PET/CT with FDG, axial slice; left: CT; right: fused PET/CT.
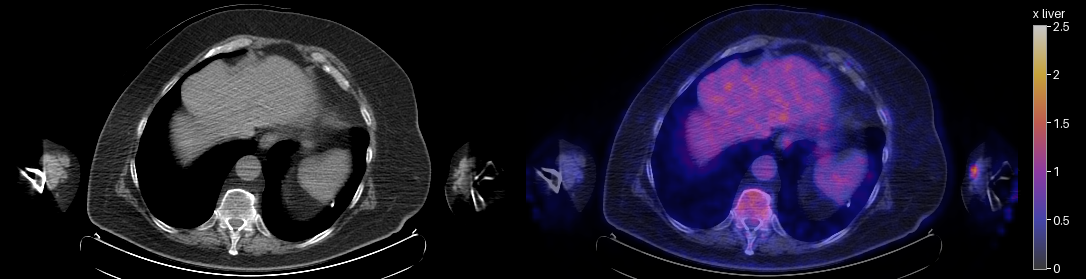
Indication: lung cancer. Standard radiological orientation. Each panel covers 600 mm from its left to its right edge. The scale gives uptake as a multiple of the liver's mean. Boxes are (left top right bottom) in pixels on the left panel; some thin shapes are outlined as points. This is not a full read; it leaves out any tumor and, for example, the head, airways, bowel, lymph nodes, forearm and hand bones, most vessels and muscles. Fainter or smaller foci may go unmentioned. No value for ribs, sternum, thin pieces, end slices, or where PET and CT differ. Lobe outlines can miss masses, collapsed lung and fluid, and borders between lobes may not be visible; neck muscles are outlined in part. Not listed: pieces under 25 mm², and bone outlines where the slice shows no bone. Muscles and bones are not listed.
Lower chest and upper abdomen.
[{"structure": "liver", "location": "(174 56 315 157)", "uptake": "mean uptake on this slice 0.9 times the whole liver's mean"}, {"structure": "lower lobe of the left lung", "location": "outline 356,129 364,130 368,134 368,143 365,148 363,174 350,201 327,228 313,236 293,241 276,236 266,224 262,212 262,194 266,187 262,166 268,160 270,149 283,140 292,142 293,148 284,158 282,172 279,174 277,198 283,214 289,220 302,224 315,220 332,208 355,173", "uptake": "about 0.3 x liver"}, {"structure": "lower lobe of the right lung", "location": "outline 179,80 182,81 179,83 177,99 163,128 163,146 174,169 191,170 207,153 223,144 246,140 255,143 254,151 239,156 224,176 213,211 208,218 194,227 186,228 166,223 151,211 143,197 136,169 139,143 147,121 157,103", "uptake": "about 0.3 x liver"}, {"structure": "middle lobe of the right lung", "location": "(180 52 233 79)"}, {"structure": "spleen", "location": "(298 149 348 200)", "uptake": "about 0.8 x liver"}, {"structure": "aorta", "location": "(236 155 260 180)", "uptake": "about 0.8 x liver"}, {"structure": "IVC", "location": "(230 128 254 138)"}]